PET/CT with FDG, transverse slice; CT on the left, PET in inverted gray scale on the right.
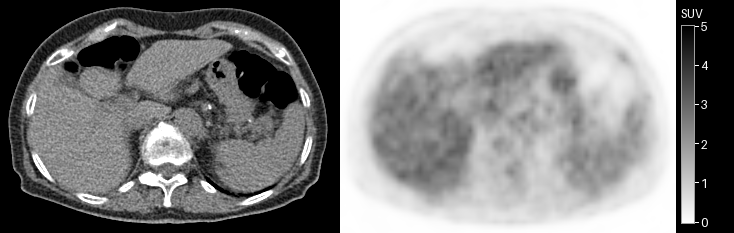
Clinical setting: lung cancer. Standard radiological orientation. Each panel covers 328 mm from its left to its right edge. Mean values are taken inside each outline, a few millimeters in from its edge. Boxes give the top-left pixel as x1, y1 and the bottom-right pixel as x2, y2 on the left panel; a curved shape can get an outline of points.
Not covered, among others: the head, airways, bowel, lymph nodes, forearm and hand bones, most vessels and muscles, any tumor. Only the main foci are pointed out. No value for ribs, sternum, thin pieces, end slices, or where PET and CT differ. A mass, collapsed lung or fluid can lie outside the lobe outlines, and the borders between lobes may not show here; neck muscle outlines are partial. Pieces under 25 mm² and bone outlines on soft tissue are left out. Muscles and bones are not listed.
Abdomen.
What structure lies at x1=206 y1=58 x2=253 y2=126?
Stomach, SUVmean 2.5.
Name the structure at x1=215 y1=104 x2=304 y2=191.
Spleen, SUVmean 2.0.
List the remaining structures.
Right adrenal gland: x1=124 y1=127 x2=131 y2=140
Liver: x1=31 y1=67 x2=168 y2=193 and x1=129 y1=40 x2=231 y2=99; SUVmean 2.5
Aorta: x1=174 y1=107 x2=200 y2=136; SUVmean 1.9
Gallbladder: x1=61 y1=75 x2=83 y2=93
Portal and splenic vein: x1=115 y1=97 x2=133 y2=105
Inferior vena cava: x1=123 y1=109 x2=153 y2=128; SUVmean 1.9